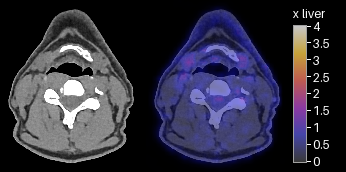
[18F]FDG PET/CT, axial slice; CT on the left, PET fused with CT on the right.
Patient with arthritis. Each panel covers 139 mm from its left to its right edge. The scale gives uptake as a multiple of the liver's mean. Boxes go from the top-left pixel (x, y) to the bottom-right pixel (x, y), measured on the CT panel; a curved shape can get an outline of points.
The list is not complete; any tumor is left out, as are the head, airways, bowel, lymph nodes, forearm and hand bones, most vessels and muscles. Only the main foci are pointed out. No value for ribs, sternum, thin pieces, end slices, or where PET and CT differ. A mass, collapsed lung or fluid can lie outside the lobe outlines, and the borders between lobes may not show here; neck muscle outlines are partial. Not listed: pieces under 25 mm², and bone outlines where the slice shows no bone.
Level of the middle cervical spine.
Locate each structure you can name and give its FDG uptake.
Cervical vertebrae (parts of two levels): (66, 80) to (83, 95) and (44, 89) to (59, 102) and (63, 101) to (99, 128).